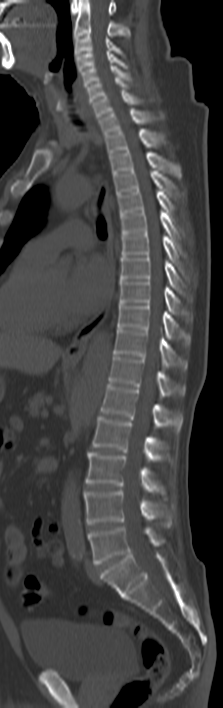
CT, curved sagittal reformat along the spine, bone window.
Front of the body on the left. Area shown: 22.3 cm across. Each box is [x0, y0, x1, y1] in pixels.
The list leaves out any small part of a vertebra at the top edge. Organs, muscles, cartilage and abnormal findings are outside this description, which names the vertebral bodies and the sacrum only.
C2 at [74, 0, 90, 38] (cut by the top edge). The C3 vertebra is at [75, 38, 91, 51]. C4 at [77, 54, 93, 68]. C5: [83, 69, 96, 83]. The C6 vertebra is at [88, 84, 102, 98]. C7 at [94, 99, 110, 114]. T1 at [101, 117, 118, 131]. The T2 vertebra is at [106, 134, 126, 149]. T3: [111, 154, 132, 170]. The T4 vertebra is at [113, 174, 136, 191]. T5: [117, 193, 143, 212]. T6: [122, 213, 146, 233]. The T7 vertebra is at [122, 237, 149, 254]. The T8 vertebra is at [121, 258, 150, 278]. T9 at [121, 282, 150, 302]. The T10 vertebra is at [117, 306, 149, 329]. The T11 vertebra is at [114, 331, 147, 353]. The T12 vertebra is at [111, 357, 143, 383]. The L1 vertebra is at [103, 387, 136, 413]. The L2 vertebra is at [93, 418, 129, 449]. L3: [88, 453, 124, 484]. L4 at [85, 492, 123, 521]. The L5 vertebra is at [89, 528, 127, 562]. Sacrum and coccyx at [100, 552, 205, 698].